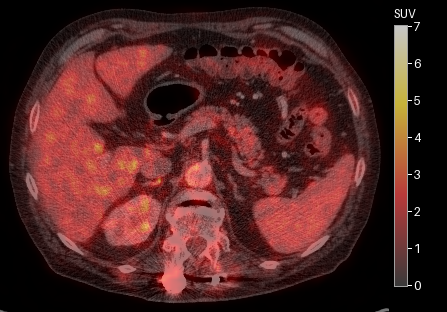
FDG PET/CT, transverse slice; fused image.
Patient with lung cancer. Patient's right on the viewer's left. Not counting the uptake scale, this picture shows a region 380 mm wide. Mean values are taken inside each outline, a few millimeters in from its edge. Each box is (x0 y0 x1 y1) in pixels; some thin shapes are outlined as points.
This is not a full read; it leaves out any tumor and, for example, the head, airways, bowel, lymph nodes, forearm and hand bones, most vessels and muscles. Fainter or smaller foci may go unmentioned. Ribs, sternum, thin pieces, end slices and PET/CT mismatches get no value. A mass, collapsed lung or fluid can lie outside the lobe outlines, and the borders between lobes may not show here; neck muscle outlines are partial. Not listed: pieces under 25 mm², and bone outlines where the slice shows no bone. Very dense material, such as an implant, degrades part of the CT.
Abdomen.
Anatomy and uptake:
- Left adrenal gland: (228 173 242 199)
- Right adrenal gland: (143 181 159 185)
- Right kidney: (103 195 160 245); SUVmean 2.4, similar to the liver
- Liver: (34 44 172 241); SUVmean 2.2
- Pancreas: outline 201,106 224,107 232,116 237,113 250,120 256,127 254,134 259,138 260,148 264,150 257,165 249,165 248,158 241,154 237,141 232,139 220,120 201,117 188,122 186,118 and (260 167 284 194); SUVmean 1.6, below the liver
- Spleen: (254 155 353 252); SUVmean 2.2, similar to the liver
- Stomach: (145 81 204 117); SUVmean 0.2, well below the liver
- Aorta: (185 163 211 186); SUVmean 2.2, similar to the liver
- Inferior vena cava: (140 155 171 177); SUVmean 1.5, below the liver
- Portal and splenic vein: (185 118 216 134) and (232 146 254 175) and (100 152 111 163)
- Left deep back muscles: (223 258 258 279); SUVmean 1.1
- Right deep back muscles: (133 264 158 286)
- Vertebrae (parts of two levels): (180 190 214 200) and (166 207 224 265); SUVmean 1.6
- Right ribs: (31 101 39 131) and (26 172 36 197) and (58 233 82 254) and (118 266 134 271)
- Left ribs: (348 89 359 114) and (355 158 364 185) and (302 235 328 256) and (261 261 279 268)